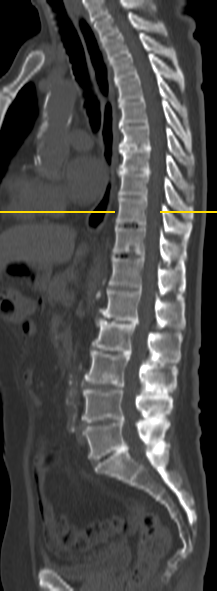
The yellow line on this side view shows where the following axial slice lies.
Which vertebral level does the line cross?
The line runs through the body of T10.
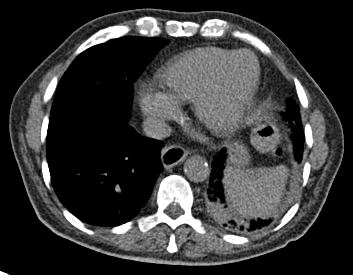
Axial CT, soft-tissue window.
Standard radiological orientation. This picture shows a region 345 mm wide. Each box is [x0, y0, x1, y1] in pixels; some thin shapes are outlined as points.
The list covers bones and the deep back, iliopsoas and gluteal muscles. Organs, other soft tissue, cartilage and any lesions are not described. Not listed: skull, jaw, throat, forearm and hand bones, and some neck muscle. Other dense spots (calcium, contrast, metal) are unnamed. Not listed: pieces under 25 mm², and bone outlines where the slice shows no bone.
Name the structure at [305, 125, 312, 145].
Left rib 7.
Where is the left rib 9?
At [276, 205, 298, 228].
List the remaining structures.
T10: [139, 175, 202, 231]
Right rib 10: [111, 223, 131, 233]
Part of T9: [168, 237, 176, 251]
Right rib 6: [45, 77, 56, 101]
Right rib 9: [63, 209, 92, 233]
Left rib 8: [304, 163, 309, 184]
Right rib 7: [42, 115, 47, 141]
Right rib 5: [79, 31, 104, 51]
Left rib 10: [223, 235, 247, 242]
Right paraspinal muscles: [122, 226, 167, 248]
Sternum: [167, 21, 192, 35]
Left rib 6: [294, 78, 306, 105]
Right rib 8: [42, 160, 49, 187]
Left paraspinal muscles: [177, 228, 224, 253]